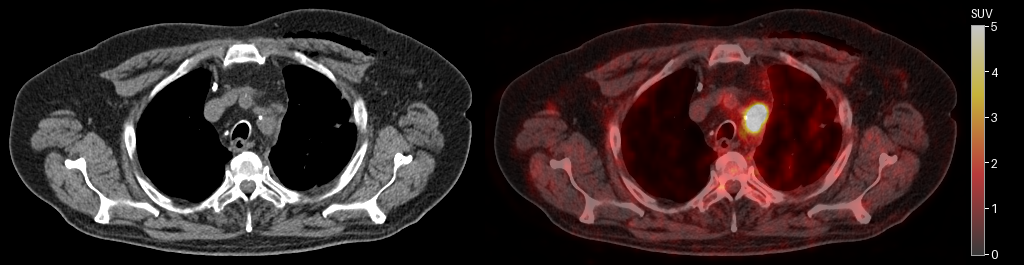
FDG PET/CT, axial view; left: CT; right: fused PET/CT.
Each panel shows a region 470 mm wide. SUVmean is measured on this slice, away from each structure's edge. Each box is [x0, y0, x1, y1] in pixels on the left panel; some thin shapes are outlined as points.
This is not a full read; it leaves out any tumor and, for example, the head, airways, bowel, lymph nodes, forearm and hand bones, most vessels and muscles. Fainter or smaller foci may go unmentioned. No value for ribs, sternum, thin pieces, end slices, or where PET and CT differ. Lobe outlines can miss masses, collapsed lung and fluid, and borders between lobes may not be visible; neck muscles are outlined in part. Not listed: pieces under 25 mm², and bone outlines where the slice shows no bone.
Thoracic level.
Structures:
- Left upper lobe: [269, 66, 354, 189]; SUVmean about 0.7
- Right upper lobe: [137, 69, 231, 201]; SUVmean about 0.4
- Left deep back muscles: [254, 202, 286, 229]; SUVmean about 0.6
- Right deep back muscles: [207, 203, 243, 230]; SUVmean about 0.6
- Left scapula: outline 397,153 411,156 411,160 397,168 392,182 376,199 384,215 381,222 374,221 363,208 341,208 324,214 332,204 363,203 374,196 392,178; SUVmean about 1.0
- Right scapula: outline 78,158 84,159 89,181 104,196 110,200 136,198 139,203 151,205 157,213 139,206 117,206 116,202 109,210 107,222 97,221 98,194 87,184 80,170 68,168 65,164 66,160; SUVmean about 0.8
- Sternum: [224, 44, 263, 65]
- Vertebrae (parts of two levels): [231, 153, 260, 168] and outline 258,174 260,182 279,196 283,205 277,207 260,193 252,198 257,182 244,178 239,182 239,190 245,198 237,196 222,209 215,210 218,199 234,187 235,176 and [246, 213, 251, 230]
- Right ribs: [150, 60, 186, 96] and [126, 126, 134, 158] and outline 227,172 231,176 230,185 210,207 185,213 158,204 150,198 138,179 170,200 172,205 185,210 208,200 222,186
- Left ribs: [298, 54, 334, 81] and [354, 102, 367, 128] and outline 363,145 365,145 365,150 351,178 336,192 320,198 337,187 341,176 and outline 266,168 274,182 292,193 299,194 299,199 286,202 281,195 271,189 264,181
Focal uptake in the chest, left of the midline, next to the left upper lobe, at [258, 102, 283, 133]: peak over SUV 5, where the scale ends.